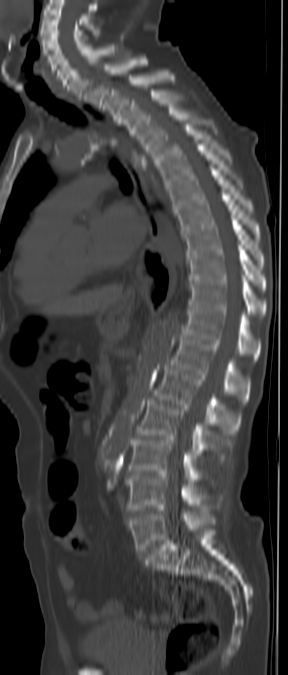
CT, side view through the middle of the spine, bone window.
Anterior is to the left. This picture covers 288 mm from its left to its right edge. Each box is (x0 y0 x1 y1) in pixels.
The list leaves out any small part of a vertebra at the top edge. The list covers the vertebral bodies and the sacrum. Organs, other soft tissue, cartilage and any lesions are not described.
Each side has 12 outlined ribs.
Levels are numbered from the top of the neck down, with 7 cervical, then 12 thoracic (whether or not they carry ribs), then lumbar. Counted this way, this spine has six lumbar vertebrae, the last being L6. Such a spine can be numbered in other ways too.
Vertebral levels from the top down:
C2: (44 0 65 19) (only partly shown)
C3: (41 20 58 34)
C4: (42 35 58 49)
C5: (49 53 63 65)
C6: (57 65 72 80)
C7: (69 78 86 94)
T1: (87 85 106 104)
T2: (105 93 125 114)
T3: (119 108 143 129)
T4: (137 123 159 146)
T5: (151 135 178 159)
T6: (160 155 191 180)
T7: (169 179 203 204)
T8: (176 200 212 229)
T9: (185 228 220 254)
T10: (190 255 225 279)
T11: (191 280 226 309)
T12: (185 310 225 339)
L1: (173 340 214 374)
L2: (158 370 199 405)
L3: (139 404 182 436)
L4: (130 440 169 474)
L5: (129 480 165 509)
L6: (130 515 165 549)
Sacrum and coccyx: (145 535 252 664)